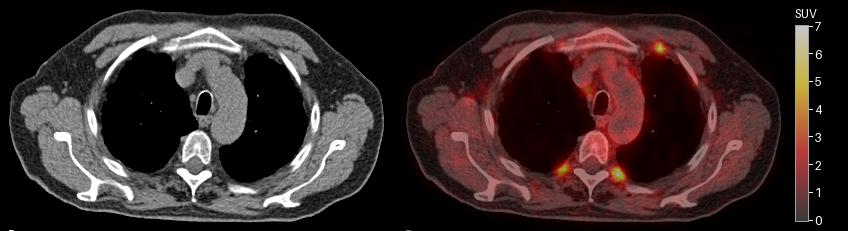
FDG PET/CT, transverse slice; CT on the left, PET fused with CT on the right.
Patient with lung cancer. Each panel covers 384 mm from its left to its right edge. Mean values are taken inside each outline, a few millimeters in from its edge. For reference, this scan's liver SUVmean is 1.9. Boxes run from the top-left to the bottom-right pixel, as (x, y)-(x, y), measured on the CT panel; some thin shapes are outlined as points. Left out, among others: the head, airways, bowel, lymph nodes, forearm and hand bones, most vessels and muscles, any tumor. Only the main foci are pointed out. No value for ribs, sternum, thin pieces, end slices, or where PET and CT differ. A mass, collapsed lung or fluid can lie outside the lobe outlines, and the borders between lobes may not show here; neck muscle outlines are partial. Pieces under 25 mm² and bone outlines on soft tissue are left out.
The slice passes through the chest.
Structures:
Left lower lobe: (221, 152)-(275, 180)
Left upper lobe: (221, 55)-(306, 168); SUVmean 0.4, well below the liver
Right upper lobe: (102, 52)-(196, 171); SUVmean 0.4, well below the liver
Aorta: (210, 69)-(246, 143); SUVmean 1.5, below the liver
Left deep back muscles: (199, 180)-(226, 200); SUVmean 0.9
Right deep back muscles: (157, 176)-(187, 199); SUVmean 0.9
Left scapula: outline (335, 140) (344, 141) (343, 147) (332, 151) (326, 157) (321, 171) (312, 180) (291, 193) (290, 199) (295, 205) (286, 206) (276, 201) (264, 204) (267, 198) (281, 195) (307, 182) (319, 169) (330, 144)
Right scapula: outline (56, 132) (70, 135) (72, 153) (88, 172) (97, 179) (112, 177) (122, 182) (131, 190) (131, 198) (121, 188) (114, 188) (107, 182) (99, 185) (94, 199) (78, 197) (90, 187) (90, 180) (72, 159) (68, 144) (56, 139)
Sternum: (173, 27)-(239, 51)
Vertebra: (182, 132)-(210, 163) and outline (177, 169) (184, 169) (191, 175) (198, 175) (207, 170) (210, 175) (195, 187) (193, 194) (190, 184) (177, 172); SUVmean 2.0
Right ribs: (104, 38)-(150, 80) and (88, 110)-(96, 134) and (105, 158)-(127, 175)
Left ribs: (282, 55)-(300, 85) and (311, 104)-(318, 132) and (291, 146)-(309, 171) and (230, 186)-(252, 192)
Focal uptake in the chest, left of the midline, next to the left lower lobe and the left deep back muscles, at (212, 166)-(229, 183): peak above SUV 7, the top of the scale. Focal uptake in the chest, left of the midline, next to the left upper lobe, at (256, 41)-(268, 55): peak SUV 5.8 in this picture. Focal uptake in the chest, right of the midline, next to the right upper lobe and the right deep back muscles, at (159, 162)-(173, 176): peak SUV 5.5 in this picture. Focal uptake in the chest, near the midline, next to the right upper lobe, at (185, 83)-(196, 95): peak SUV 3.6 in this picture.